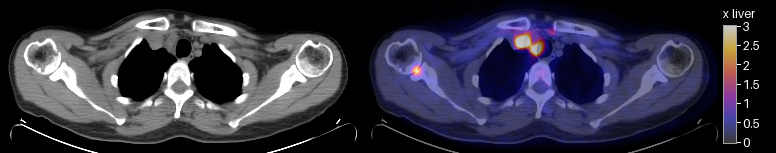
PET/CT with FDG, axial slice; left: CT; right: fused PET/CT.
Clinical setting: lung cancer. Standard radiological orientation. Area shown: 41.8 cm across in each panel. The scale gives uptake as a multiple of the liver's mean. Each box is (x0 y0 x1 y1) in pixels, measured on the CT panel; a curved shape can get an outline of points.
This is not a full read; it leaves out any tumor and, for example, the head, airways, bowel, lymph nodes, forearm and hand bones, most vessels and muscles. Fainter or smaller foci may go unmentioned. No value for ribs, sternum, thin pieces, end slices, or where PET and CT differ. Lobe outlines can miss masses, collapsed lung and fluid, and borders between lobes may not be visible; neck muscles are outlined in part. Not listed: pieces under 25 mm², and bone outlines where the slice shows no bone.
Chest.
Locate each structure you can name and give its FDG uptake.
Left upper lobe, (190 44 241 102), mean uptake 0.2 times the liver's. Right upper lobe (119 41 174 99): mean uptake 0.2 times the liver's. The left deep back muscles are at (182 99 203 118), mean uptake 0.4 times the liver's. Right deep back muscles, (151 97 174 118), mean uptake 0.4 times the liver's. Left clavicle at (194 23 237 36). Right clavicle at (135 18 167 29). The left humerus is at (296 41 332 76), mean uptake 0.1 times the liver's. Right humerus, (24 39 60 74), mean uptake 0.3 times the liver's. Left scapula, outline 293,64 305,77 304,81 295,80 286,93 235,126 231,125 232,120 246,114 268,98 277,88 282,72, mean uptake 0.3 times the liver's. The right scapula is at outline 62,62 76,71 79,86 91,100 114,116 122,117 123,121 118,123 107,113 96,109 70,90 62,79 51,79 50,74, mean uptake 0.6 times the liver's. Vertebrae (parts of three levels): (173 61 186 67) and (168 68 189 86) and outline 167,90 169,90 177,95 182,95 188,91 190,91 192,93 191,92 182,103 179,110 179,115 178,117 175,117 176,103 172,98 165,93 and (154 99 159 104) and (196 100 203 107). Right ribs: (126 39 140 56) and (112 76 117 86) and (118 97 128 103). Left ribs: (220 46 234 61) and (242 74 248 85) and (235 95 245 102).
There is a focus of increased uptake in the chest, near the midline, next to the right upper lobe (peak over 3 x liver, where the scale ends), at (153 32 183 56).